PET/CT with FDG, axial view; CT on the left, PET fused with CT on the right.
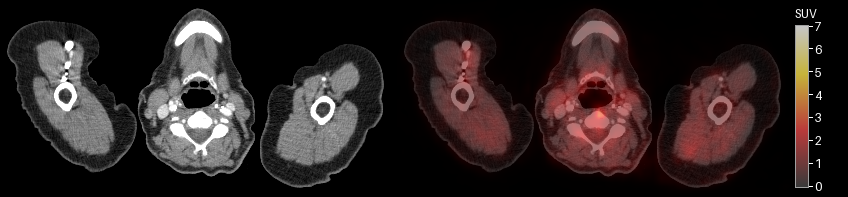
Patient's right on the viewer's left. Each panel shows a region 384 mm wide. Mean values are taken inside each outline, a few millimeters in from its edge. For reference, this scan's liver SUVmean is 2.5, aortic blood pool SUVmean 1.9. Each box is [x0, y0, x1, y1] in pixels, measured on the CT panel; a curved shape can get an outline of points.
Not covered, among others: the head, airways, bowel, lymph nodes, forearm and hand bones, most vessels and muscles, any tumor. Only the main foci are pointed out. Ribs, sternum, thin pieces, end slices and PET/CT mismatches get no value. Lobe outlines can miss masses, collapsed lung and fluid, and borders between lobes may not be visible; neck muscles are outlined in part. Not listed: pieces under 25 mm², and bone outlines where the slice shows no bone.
Level of the middle cervical spine.
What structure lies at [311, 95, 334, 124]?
Left humerus, SUVmean about 1.0.
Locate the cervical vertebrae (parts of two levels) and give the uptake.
At [187, 112, 211, 126] and [220, 118, 228, 122] and outline 172,124 178,129 183,129 197,144 205,143 218,124 223,124 226,131 219,137 212,137 206,143 206,154 203,154 202,149 195,151 194,143 190,142 185,135 175,134 170,128 and [175, 124, 182, 128]; SUVmean about 2.1.
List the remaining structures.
Right humerus: [54, 74, 76, 110]; SUVmean about 0.9